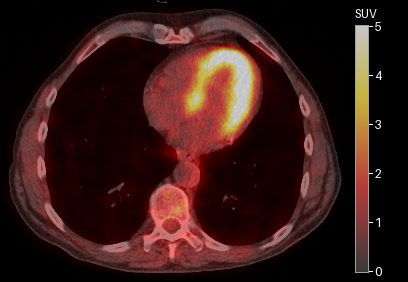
18F-FDG PET/CT, axial slice; PET fused with CT.
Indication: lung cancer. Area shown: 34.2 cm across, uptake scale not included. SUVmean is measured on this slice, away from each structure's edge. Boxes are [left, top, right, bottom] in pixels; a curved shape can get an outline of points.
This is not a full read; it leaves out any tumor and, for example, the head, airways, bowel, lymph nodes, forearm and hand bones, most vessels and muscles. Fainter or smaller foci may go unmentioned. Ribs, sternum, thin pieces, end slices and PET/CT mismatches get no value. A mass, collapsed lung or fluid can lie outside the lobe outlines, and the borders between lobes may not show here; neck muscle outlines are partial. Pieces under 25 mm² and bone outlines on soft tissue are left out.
Thoracic level.
| Structure | Location | Uptake |
|---|---|---|
| lower lobe of the left lung | [195, 119, 303, 243] | mean SUV 0.4 |
| lower lobe of the right lung | [46, 113, 174, 243] | mean SUV 0.4 |
| middle lobe of the right lung | [50, 38, 168, 127] | mean SUV 0.3 |
| upper lobe of the left lung | outline 239,38 259,48 279,65 299,102 302,115 302,118 273,124 240,143 260,114 264,78 260,64 239,43 | mean SUV 0.4 |
| heart muscle | outline 235,50 248,53 259,64 262,95 245,131 227,141 223,136 243,118 252,100 255,87 252,67 243,58 230,58 195,112 192,111 192,102 210,68 | mean SUV 2.4 |
| left atrium | [173, 116, 222, 149] | mean SUV 1.3 |
| right atrium | [141, 75, 191, 131] | mean SUV 1.2 |
| left ventricle | [195, 58, 254, 135] | mean SUV 3.5 |
| right ventricle | [166, 47, 229, 104] | mean SUV 2.1 |
| aorta | [173, 161, 200, 186] | mean SUV 1.4 |
| left paraspinal muscles | [176, 244, 225, 264] | mean SUV 1.1 |
| right paraspinal muscles | [126, 244, 166, 263] | mean SUV 1.0 |
| sternum | [163, 29, 188, 42] | - |
| vertebrae (parts of two levels) | [144, 186, 202, 251] and [168, 244, 175, 257] | mean SUV 1.9 |
| right ribs | [76, 36, 105, 63] and [46, 88, 55, 106] and [38, 122, 46, 141] and [38, 158, 45, 178] and [46, 204, 65, 231] and [104, 241, 129, 251] | - |
| left ribs | [252, 36, 280, 63] and [300, 96, 308, 115] and [304, 135, 311, 155] and [301, 173, 308, 197] and [190, 221, 195, 228] and [260, 225, 291, 248] and [201, 234, 226, 250] | - |